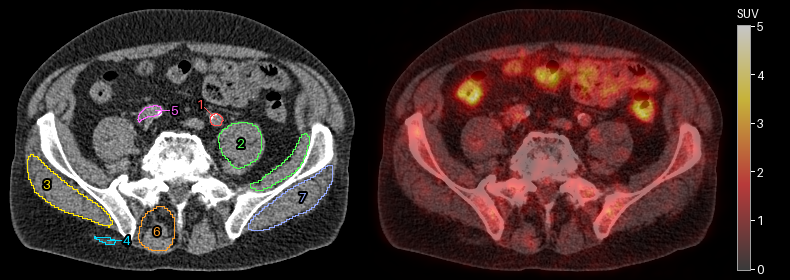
PET/CT with FDG, axial slice; CT on the left, PET fused with CT on the right.
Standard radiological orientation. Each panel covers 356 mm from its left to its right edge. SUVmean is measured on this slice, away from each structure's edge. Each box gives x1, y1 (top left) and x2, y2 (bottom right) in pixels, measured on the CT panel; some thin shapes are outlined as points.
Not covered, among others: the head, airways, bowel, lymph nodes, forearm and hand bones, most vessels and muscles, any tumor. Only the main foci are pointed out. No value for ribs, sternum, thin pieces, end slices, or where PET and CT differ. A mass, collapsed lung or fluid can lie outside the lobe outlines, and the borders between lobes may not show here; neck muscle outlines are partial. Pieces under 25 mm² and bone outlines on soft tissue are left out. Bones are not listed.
The slice passes through the pelvis.
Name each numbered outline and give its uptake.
1: left iliac artery
2: left psoas and iliacus, SUVmean 0.7
3: right gluteus medius, SUVmean 0.6
4: right gluteus maximus
5: right iliac artery
6: right deep back muscles, SUVmean 0.7
7: left gluteus medius, SUVmean 0.5
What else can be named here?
Left iliac vein: x1=187 y1=119 x2=204 y2=128
Right iliac vein: x1=144 y1=119 x2=151 y2=126
Left deep back muscles: x1=187 y1=213 x2=223 y2=252; SUVmean 0.6
Right iliopsoas: x1=59 y1=117 x2=135 y2=184; SUVmean 0.8
Further areas of uptake in the abdomen or pelvis: x1=102 y1=91 x2=109 y2=100; peak SUV 4.5 in this picture.